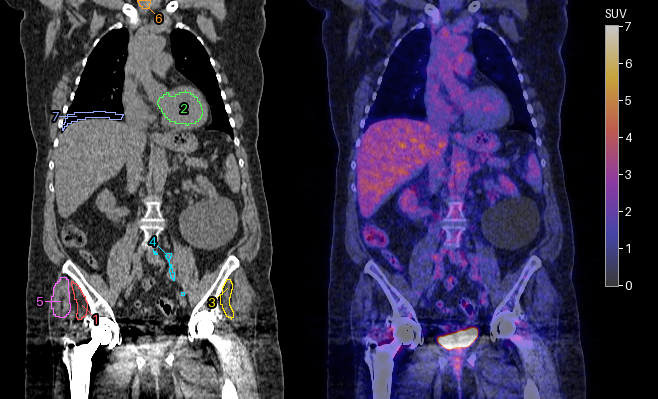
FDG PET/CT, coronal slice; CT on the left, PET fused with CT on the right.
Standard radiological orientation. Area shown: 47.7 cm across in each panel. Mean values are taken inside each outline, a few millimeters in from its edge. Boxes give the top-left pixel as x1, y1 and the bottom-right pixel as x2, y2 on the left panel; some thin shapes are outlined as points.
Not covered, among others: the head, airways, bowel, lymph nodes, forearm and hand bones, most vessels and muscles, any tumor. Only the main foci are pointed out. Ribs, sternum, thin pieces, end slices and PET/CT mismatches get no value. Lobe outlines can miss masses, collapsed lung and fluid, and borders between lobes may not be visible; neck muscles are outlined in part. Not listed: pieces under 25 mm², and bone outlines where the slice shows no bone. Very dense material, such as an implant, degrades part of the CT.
The plane lies in the middle of the trunk.
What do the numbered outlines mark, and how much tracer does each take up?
1: right gluteus minimus, SUVmean about 0.7
2: left ventricle, SUVmean about 1.9
3: left gluteus minimus, SUVmean about 0.8
4: left iliac or femoral artery
5: right gluteus medius, SUVmean about 1.0
6: right thyroid lobe
7: right lower lobe, SUVmean about 1.0
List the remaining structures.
Left adrenal gland: x1=172 y1=159 x2=180 y2=171
Urinary bladder: x1=159 y1=335 x2=167 y2=338
Left kidney: x1=193 y1=174 x2=219 y2=209; SUVmean about 2.1
Right kidney: x1=95 y1=189 x2=115 y2=211; SUVmean about 2.7
Liver: x1=54 y1=120 x2=130 y2=218 and x1=137 y1=133 x2=145 y2=153; SUVmean about 3.1
Left lower lobe: x1=208 y1=124 x2=232 y2=138
Right middle lobe: x1=67 y1=77 x2=123 y2=113; SUVmean about 0.6
Left upper lobe: outline 173,30 185,30 191,34 199,41 207,54 229,125 223,125 222,123 213,123 212,125 212,112 205,94 195,83 177,70 175,56 170,44 170,34; SUVmean about 0.6
Right upper lobe: x1=81 y1=28 x2=127 y2=78; SUVmean about 0.7
Pancreas: x1=185 y1=157 x2=207 y2=168; SUVmean about 1.7
Spleen: x1=224 y1=154 x2=239 y2=192; SUVmean about 2.0
Stomach: x1=158 y1=133 x2=197 y2=153; SUVmean about 2.1
Left thyroid lobe: x1=150 y1=0 x2=158 y2=8
Myocardium: outline 179,84 186,84 196,88 204,97 208,109 204,125 196,128 172,128 171,126 162,125 161,112 168,122 185,124 186,126 195,124 203,115 202,105 198,97 190,91 185,89 173,95 169,93 170,88; SUVmean about 1.1
Right atrium: x1=122 y1=84 x2=152 y2=121; SUVmean about 2.0
Aorta: x1=136 y1=36 x2=164 y2=100 and x1=151 y1=150 x2=167 y2=190; SUVmean about 2.5
Right iliac artery: outline 133,255 135,255 135,258 139,262 139,274 136,274 133,278 131,278 126,286 126,279 133,269 and x1=118 y1=300 x2=121 y2=306
Left iliac vein: x1=146 y1=249 x2=163 y2=265 and x1=179 y1=296 x2=186 y2=306; SUVmean about 2.1
Right common iliac vein: x1=135 y1=245 x2=143 y2=259
Right iliac vein: x1=125 y1=279 x2=131 y2=297
Inferior vena cava: x1=125 y1=116 x2=146 y2=190; SUVmean about 2.2
Pulmonary artery: x1=151 y1=54 x2=169 y2=74; SUVmean about 2.5
Left gluteus medius: x1=234 y1=268 x2=251 y2=314; SUVmean about 1.0
Left iliopsoas: x1=170 y1=245 x2=224 y2=304; SUVmean about 1.1
Right iliopsoas: outline 131,223 135,225 135,239 127,276 113,302 109,304 85,280 81,270 98,275 105,281 109,255; SUVmean about 1.1
Left hip bone: outline 230,255 237,259 238,265 227,275 216,296 216,306 221,317 200,321 197,327 196,325 194,328 195,336 192,340 189,340 187,324 192,311 208,291 208,288 220,276 222,268; SUVmean about 1.2
Left pubic bone: x1=164 y1=352 x2=172 y2=364
Right hip bone: outline 67,260 72,262 84,280 98,292 110,307 118,328 118,336 121,339 119,344 111,346 112,337 105,329 92,331 89,324 85,323 84,318 91,316 90,305 76,281 66,272 62,272 62,266; SUVmean about 1.2
Right inferior pubic (ischiopubic) ramus: x1=136 y1=356 x2=144 y2=370
Left clavicle: x1=167 y1=2 x2=177 y2=12
Right clavicle: x1=123 y1=4 x2=136 y2=23
Left femur: x1=197 y1=320 x2=212 y2=338 and x1=222 y1=377 x2=237 y2=398; SUVmean about 0.5
Right femur: x1=64 y1=324 x2=111 y2=398; SUVmean about 0.7
Vertebrae (parts of two levels): x1=141 y1=202 x2=163 y2=220 and x1=140 y1=227 x2=161 y2=244; SUVmean about 2.2
Right ribs: x1=109 y1=22 x2=121 y2=29 and x1=93 y1=39 x2=98 y2=46 and x1=82 y1=58 x2=86 y2=66 and x1=76 y1=77 x2=78 y2=83 and x1=70 y1=94 x2=73 y2=100 and x1=62 y1=107 x2=66 y2=113 and x1=59 y1=120 x2=61 y2=126 and x1=54 y1=139 x2=57 y2=145 and x1=49 y1=161 x2=52 y2=168 and x1=49 y1=184 x2=52 y2=190
Left ribs: x1=176 y1=22 x2=188 y2=29 and x1=197 y1=37 x2=202 y2=44 and x1=210 y1=58 x2=214 y2=65 and x1=216 y1=75 x2=219 y2=81 and x1=220 y1=92 x2=224 y2=98 and x1=225 y1=105 x2=230 y2=113 and x1=229 y1=118 x2=233 y2=126 and x1=234 y1=137 x2=238 y2=143 and x1=239 y1=159 x2=242 y2=166
On PET there is increased uptake at x1=135 y1=328 x2=175 y2=349, in or next to the urinary bladder (peak over SUV 7, where the scale ends).